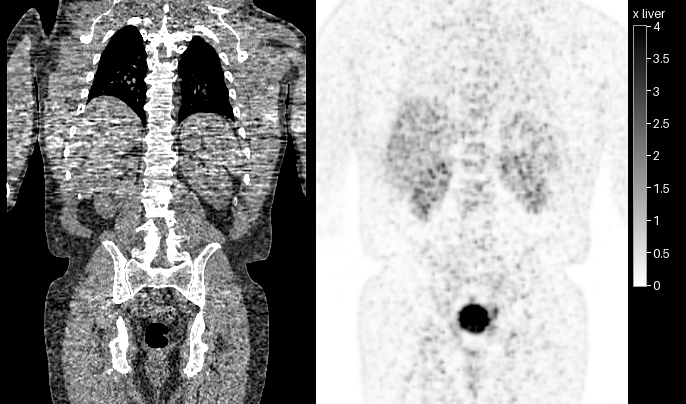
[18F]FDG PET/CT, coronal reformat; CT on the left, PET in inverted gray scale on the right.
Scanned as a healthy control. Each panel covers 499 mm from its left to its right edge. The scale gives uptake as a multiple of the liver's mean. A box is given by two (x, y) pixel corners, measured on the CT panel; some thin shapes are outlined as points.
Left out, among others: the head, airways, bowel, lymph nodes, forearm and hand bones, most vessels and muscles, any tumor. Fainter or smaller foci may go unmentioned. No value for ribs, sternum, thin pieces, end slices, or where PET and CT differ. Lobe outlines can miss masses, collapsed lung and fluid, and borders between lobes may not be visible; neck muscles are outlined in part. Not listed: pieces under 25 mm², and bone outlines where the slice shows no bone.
The plane lies in the back part of the trunk.
| Structure | Location | Uptake |
|---|---|---|
| right adrenal gland | (138, 143)-(139, 148) | - |
| left kidney | (180, 154)-(231, 210) | mean uptake 1.3 times the liver's |
| right kidney | (93, 157)-(137, 220) | mean uptake 1.5 times the liver's |
| liver | (70, 97)-(141, 200) | mean uptake on this slice 1.0 times the whole liver's mean |
| left lower lobe | (178, 38)-(233, 123) | mean uptake 0.4 times the liver's |
| right lower lobe | (88, 40)-(146, 125) | mean uptake 0.4 times the liver's |
| left upper lobe | (196, 37)-(217, 56) | - |
| right upper lobe | (99, 26)-(141, 62) | mean uptake 0.3 times the liver's |
| spleen | (180, 116)-(242, 176) | mean uptake 0.8 times the liver's |
| left deep back muscles | (168, 0)-(187, 31) | mean uptake 0.4 times the liver's |
| right deep back muscles | (141, 0)-(162, 30) | mean uptake 0.4 times the liver's |
| left gluteus maximus | (204, 287)-(246, 403) | mean uptake 0.2 times the liver's |
| right gluteus maximus | (65, 280)-(106, 403) | mean uptake 0.2 times the liver's |
| left gluteus medius | (206, 252)-(231, 325) | mean uptake 0.3 times the liver's |
| right gluteus medius | (86, 246)-(111, 303) | mean uptake 0.2 times the liver's |
| left psoas | (173, 182)-(201, 233) | mean uptake 0.2 times the liver's |
| right psoas | (115, 182)-(140, 232) | mean uptake 0.2 times the liver's |
| left ilium and ischium | outline (210, 243) (219, 243) (220, 248) (209, 256) (203, 268) (203, 308) (201, 309) (201, 315) (205, 325) (203, 342) (207, 349) (203, 353) (201, 369) (188, 377) (183, 372) (183, 369) (190, 359) (190, 331) (200, 309) (198, 305) (188, 299) (188, 296) (190, 295) (190, 287) (194, 276) (194, 262) (197, 256) | mean uptake 0.5 times the liver's |
| right ilium | (101, 240)-(129, 303) | mean uptake 0.5 times the liver's |
| right hip bone | (108, 315)-(129, 374) | mean uptake 0.6 times the liver's |
| sacrum | (124, 259)-(193, 296) | mean uptake 0.6 times the liver's |
| left scapula | outline (210, 7) (226, 10) (221, 15) (221, 19) (233, 29) (238, 37) (239, 49) (246, 53) (246, 58) (241, 62) (237, 58) (235, 35) (222, 24) (215, 12) (211, 12) | mean uptake 0.4 times the liver's |
| right scapula | outline (98, 16) (99, 17) (93, 25) (92, 36) (89, 43) (82, 43) (80, 40) (81, 35) (87, 35) (90, 33) (91, 26) and (113, 0)-(118, 3) | mean uptake 0.4 times the liver's |
| vertebrae (parts of 17 levels) | (164, 4)-(168, 11) and (163, 16)-(166, 24) and (144, 18)-(151, 25) and (158, 26)-(167, 34) and (148, 32)-(179, 46) and (150, 44)-(157, 62) and (167, 45)-(174, 56) and (147, 63)-(172, 78) and (148, 79)-(171, 91) and (146, 92)-(172, 107) and (145, 108)-(172, 122) and (145, 124)-(171, 138) and (145, 141)-(175, 157) and (144, 158)-(175, 175) and (141, 179)-(170, 197) and (141, 196)-(173, 216) and (159, 215)-(173, 224) and (138, 220)-(154, 229) and (143, 230)-(158, 248) and (167, 230)-(187, 246) and (131, 244)-(154, 260) and (167, 246)-(189, 261) | mean uptake 0.8 times the liver's |
| right ribs | (129, 18)-(140, 24) and (140, 29)-(146, 40) and (102, 31)-(111, 41) and (145, 45)-(151, 53) and (93, 54)-(98, 63) and (147, 59)-(151, 69) and (86, 73)-(92, 81) and (80, 89)-(87, 97) and (77, 105)-(82, 113) and (69, 126)-(75, 135) and (63, 148)-(67, 157) and (65, 171)-(69, 179) and (77, 195)-(79, 198) | - |
| left ribs | outline (195, 25) (203, 26) (204, 28) (213, 32) (213, 34) (217, 38) (218, 43) (214, 40) (213, 37) (209, 36) (203, 31) (195, 30) and (180, 32)-(190, 40) and (176, 45)-(184, 52) and (219, 54)-(228, 63) and (171, 59)-(176, 69) and (225, 72)-(231, 81) and (173, 75)-(175, 80) and (229, 91)-(234, 97) and (233, 108)-(239, 118) and (239, 129)-(245, 137) and (244, 148)-(249, 157) and (244, 176)-(248, 183) and (235, 199)-(236, 204) | - |
Increased uptake in or close to the left kidney lies at (186, 164)-(189, 170), (210, 192)-(215, 197) and (220, 187)-(223, 191); highest among them: peak uptake 2.8 times the liver's mean. Increased uptake in or close to the right kidney lies at (97, 189)-(107, 198), (104, 203)-(112, 213) and (121, 162)-(128, 170); highest among them: peak uptake 3.2 times the liver's mean.
There is also increased uptake at (141, 303)-(181, 333) (peak over 4 x liver, where the scale ends).